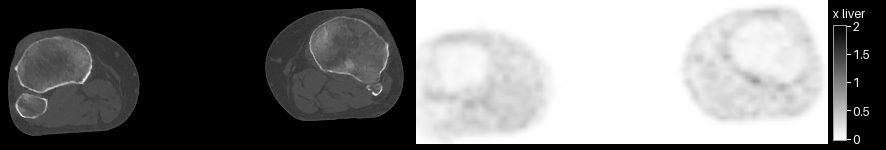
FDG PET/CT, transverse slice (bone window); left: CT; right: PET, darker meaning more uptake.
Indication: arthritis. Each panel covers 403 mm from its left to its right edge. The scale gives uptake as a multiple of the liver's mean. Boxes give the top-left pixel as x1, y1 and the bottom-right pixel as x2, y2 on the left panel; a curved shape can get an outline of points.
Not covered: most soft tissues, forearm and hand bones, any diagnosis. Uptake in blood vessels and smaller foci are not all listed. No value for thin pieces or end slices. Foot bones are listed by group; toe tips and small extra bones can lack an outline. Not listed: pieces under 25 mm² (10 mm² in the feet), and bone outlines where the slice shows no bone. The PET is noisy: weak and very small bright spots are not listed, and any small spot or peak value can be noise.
Knee region.
| Structure | Location | Uptake |
|---|---|---|
| left fibula | x1=366 y1=80 x2=383 y2=94 | - |
| right fibula | x1=16 y1=91 x2=47 y2=117 | about 0.2 x liver |
| left tibia | x1=309 y1=15 x2=389 y2=82 | about 0.1 x liver |
| right tibia | x1=14 y1=35 x2=91 y2=94 | about 0.1 x liver |